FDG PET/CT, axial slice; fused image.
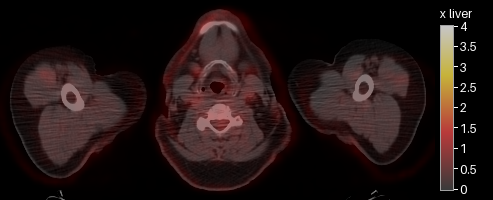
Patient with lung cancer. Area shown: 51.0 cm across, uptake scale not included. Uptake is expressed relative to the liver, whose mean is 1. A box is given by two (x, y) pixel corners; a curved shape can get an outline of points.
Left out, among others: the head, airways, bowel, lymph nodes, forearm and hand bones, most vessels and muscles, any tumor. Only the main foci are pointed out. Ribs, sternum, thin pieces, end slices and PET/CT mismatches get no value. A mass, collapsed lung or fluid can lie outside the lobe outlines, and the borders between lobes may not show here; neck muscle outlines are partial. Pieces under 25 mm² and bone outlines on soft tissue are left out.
Level of the middle cervical spine.
| Structure | Location | Uptake |
|---|---|---|
| left humerus | (353, 74)-(373, 100) | about 0.3 x liver |
| right humerus | (61, 83)-(83, 110) | about 0.4 x liver |
| cervical vertebrae (parts of two levels) | (212, 104)-(225, 111) and outline (227, 107) (233, 118) (238, 116) (241, 119) (239, 125) (230, 126) (220, 135) (208, 126) (203, 129) (198, 128) (197, 120) (206, 119) (210, 109) (220, 114) | - |